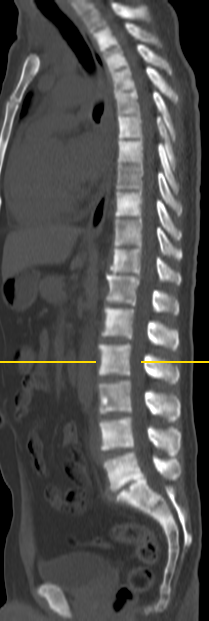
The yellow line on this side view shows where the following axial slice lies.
The line crosses the L2 vertebral body.
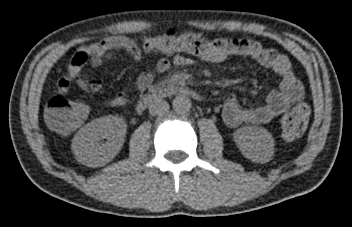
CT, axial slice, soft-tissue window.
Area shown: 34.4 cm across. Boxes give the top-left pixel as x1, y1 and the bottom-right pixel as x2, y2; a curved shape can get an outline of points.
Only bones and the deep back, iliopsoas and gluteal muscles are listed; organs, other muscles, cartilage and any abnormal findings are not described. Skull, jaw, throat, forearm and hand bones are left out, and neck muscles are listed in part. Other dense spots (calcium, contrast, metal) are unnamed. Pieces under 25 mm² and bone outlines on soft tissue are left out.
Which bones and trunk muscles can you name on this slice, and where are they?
[{"structure": "L2", "location": "outline 165,121 187,123 195,132 196,157 218,171 201,165 182,170 178,174 176,190 172,171 148,165 156,157 154,135"}, {"structure": "left paraspinal muscles", "location": "x1=181 y1=170 x2=262 y2=206"}, {"structure": "right paraspinal muscles", "location": "x1=89 y1=172 x2=172 y2=208"}, {"structure": "left psoas muscle", "location": "x1=198 y1=120 x2=221 y2=157"}, {"structure": "right psoas muscle", "location": "x1=130 y1=124 x2=151 y2=160"}]